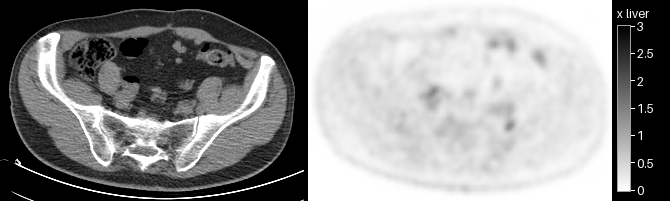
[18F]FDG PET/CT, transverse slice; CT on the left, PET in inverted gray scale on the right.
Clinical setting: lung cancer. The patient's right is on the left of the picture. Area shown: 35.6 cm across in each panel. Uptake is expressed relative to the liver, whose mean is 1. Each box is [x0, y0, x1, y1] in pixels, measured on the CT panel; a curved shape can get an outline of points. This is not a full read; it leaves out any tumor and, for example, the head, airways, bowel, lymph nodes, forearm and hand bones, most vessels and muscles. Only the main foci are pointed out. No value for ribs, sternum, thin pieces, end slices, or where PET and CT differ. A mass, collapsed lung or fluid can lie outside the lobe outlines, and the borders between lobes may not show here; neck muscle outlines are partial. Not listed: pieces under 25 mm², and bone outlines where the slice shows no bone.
Pelvis.
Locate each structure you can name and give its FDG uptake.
[{"structure": "left iliac artery", "location": "[193, 97, 199, 101]"}, {"structure": "right iliac artery", "location": "[115, 90, 133, 98]"}, {"structure": "left iliac vein", "location": "[179, 104, 192, 114]"}, {"structure": "right iliac vein", "location": "[116, 98, 127, 107]"}, {"structure": "left deep back muscles", "location": "[151, 162, 172, 175]"}, {"structure": "right deep back muscles", "location": "[116, 156, 137, 170]", "uptake": "mean uptake 0.4 times the liver's"}, {"structure": "left gluteus maximus", "location": "[190, 148, 246, 174]", "uptake": "mean uptake 0.3 times the liver's"}, {"structure": "right gluteus maximus", "location": "[49, 130, 93, 165]", "uptake": "mean uptake 0.4 times the liver's"}, {"structure": "left gluteus medius", "location": "outline 276,90 280,90 283,95 284,108 277,127 266,140 255,144 232,144 208,152 208,148 221,134 264,109", "uptake": "mean uptake 0.3 times the liver's"}, {"structure": "right gluteus medius", "location": "outline 23,76 79,125 83,133 82,139 47,126 30,114 20,93 19,82", "uptake": "mean uptake 0.3 times the liver's"}, {"structure": "right gluteus minimus", "location": "[30, 62, 49, 95]"}, {"structure": "left iliopsoas", "location": "[197, 67, 257, 114]", "uptake": "mean uptake 0.3 times the liver's"}, {"structure": "right iliacus", "location": "[56, 68, 99, 104]", "uptake": "mean uptake 0.4 times the liver's"}, {"structure": "right psoas", "location": "[98, 63, 120, 93]", "uptake": "mean uptake 0.4 times the liver's"}, {"structure": "left ilium", "location": "outline 264,56 273,61 273,66 260,104 224,127 191,167 177,170 183,150 196,135 199,118 206,115 224,115 238,109 252,89 260,70 261,58", "uptake": "mean uptake 0.5 times the liver's"}, {"structure": "right ilium", "location": "outline 52,33 58,34 54,52 57,84 77,103 101,108 99,126 112,150 111,160 107,165 101,164 93,155 79,119 43,85 39,77 38,41", "uptake": "mean uptake 0.5 times the liver's"}, {"structure": "sacrum", "location": "[99, 109, 195, 169]", "uptake": "mean uptake 0.5 times the liver's"}]